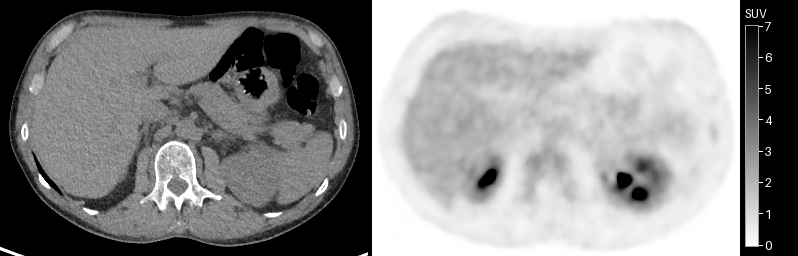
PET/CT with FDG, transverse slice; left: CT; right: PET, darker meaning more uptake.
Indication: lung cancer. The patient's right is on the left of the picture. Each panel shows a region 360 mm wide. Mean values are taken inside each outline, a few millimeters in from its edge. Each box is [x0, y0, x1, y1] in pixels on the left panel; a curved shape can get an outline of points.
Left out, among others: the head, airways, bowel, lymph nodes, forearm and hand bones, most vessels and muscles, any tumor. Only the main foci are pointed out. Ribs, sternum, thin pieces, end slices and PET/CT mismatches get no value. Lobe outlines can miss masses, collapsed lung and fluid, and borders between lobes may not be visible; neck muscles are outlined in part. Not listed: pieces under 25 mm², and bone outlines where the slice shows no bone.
Abdomen.
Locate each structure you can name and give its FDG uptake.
[{"structure": "left adrenal gland", "location": "[211, 130, 230, 140]"}, {"structure": "right adrenal gland", "location": "[137, 121, 150, 145]"}, {"structure": "left kidney", "location": "[231, 157, 273, 200]", "uptake": "above SUV 7, the top of the scale"}, {"structure": "liver", "location": "[31, 26, 241, 197]", "uptake": "SUVmean 1.9 outside the focus"}, {"structure": "right lower lobe", "location": "[38, 164, 57, 190]"}, {"structure": "pancreas", "location": "[192, 83, 254, 134] and [272, 121, 305, 145]", "uptake": "SUVmean 1.4"}, {"structure": "spleen", "location": "[245, 130, 331, 203]", "uptake": "SUVmean 1.7"}, {"structure": "stomach", "location": "[235, 67, 279, 123]", "uptake": "SUVmean 1.0"}, {"structure": "aorta", "location": "[175, 120, 197, 137]", "uptake": "SUVmean 1.9"}, {"structure": "inferior vena cava", "location": "[143, 103, 167, 120]", "uptake": "SUVmean 1.8"}, {"structure": "portal and splenic vein", "location": "[200, 101, 224, 128] and [138, 74, 147, 83]"}, {"structure": "left deep back muscles", "location": "[185, 201, 258, 236]", "uptake": "SUVmean 0.5"}, {"structure": "right deep back muscles", "location": "[103, 205, 174, 235]", "uptake": "SUVmean 0.5"}, {"structure": "left psoas", "location": "[203, 149, 223, 188]", "uptake": "SUVmean 0.6"}, {"structure": "right psoas", "location": "[136, 154, 149, 190]", "uptake": "SUVmean 0.6"}, {"structure": "vertebra", "location": "[141, 142, 219, 209]", "uptake": "SUVmean 2.1"}, {"structure": "right ribs", "location": "[22, 124, 27, 139] and [39, 175, 48, 187] and [84, 209, 96, 214]"}, {"structure": "left ribs", "location": "[340, 121, 346, 138] and [316, 180, 327, 195] and [265, 213, 280, 216]"}]
Increased uptake in or close to the left kidney lies at [241, 172, 278, 203] and [263, 159, 287, 184]; highest among them: peak above SUV 7, the top of the scale.
There is a focus of increased uptake over the liver (peak above SUV 7, the top of the scale), at [104, 164, 126, 192].